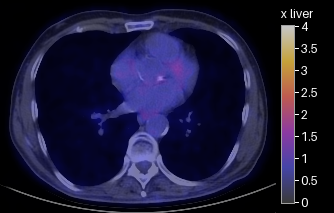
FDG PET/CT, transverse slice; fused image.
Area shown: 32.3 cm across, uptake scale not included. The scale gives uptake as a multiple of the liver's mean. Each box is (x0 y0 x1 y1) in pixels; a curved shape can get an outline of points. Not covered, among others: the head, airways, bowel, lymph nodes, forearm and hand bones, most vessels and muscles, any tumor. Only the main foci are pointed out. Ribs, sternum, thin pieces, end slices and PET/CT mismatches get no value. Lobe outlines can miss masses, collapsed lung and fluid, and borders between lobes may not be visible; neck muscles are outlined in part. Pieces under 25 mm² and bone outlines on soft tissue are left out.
Chest.
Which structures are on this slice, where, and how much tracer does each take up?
Structures:
Left lower lobe: (160 89 243 179); mean uptake 0.3 times the liver's
Right lower lobe: (37 89 137 184); mean uptake 0.3 times the liver's
Right middle lobe: (36 31 127 101); mean uptake 0.2 times the liver's
Left upper lobe: (173 29 243 98); mean uptake 0.2 times the liver's
Right upper lobe: (96 31 138 43)
Myocardium: (166 57 196 87)
Left atrium: (127 80 177 110); mean uptake 0.8 times the liver's
Right atrium: (110 51 133 89); mean uptake 0.8 times the liver's
Right ventricle: (145 34 180 61); mean uptake 0.7 times the liver's
Aorta: (146 114 168 136) and (134 58 155 79); mean uptake 0.8 times the liver's
Left deep back muscles: (148 178 179 193); mean uptake 0.4 times the liver's
Right deep back muscles: (112 178 139 194); mean uptake 0.4 times the liver's
Sternum: (124 20 153 31)
Vertebrae (parts of two levels): (128 133 157 171) and (129 164 138 172) and (128 171 156 186)
Right ribs: (31 55 41 80) and (32 101 37 120) and (38 133 46 155) and (114 159 128 180) and (55 172 79 190)
Left ribs: (220 34 237 49) and (244 70 249 88) and (242 105 248 124) and (224 143 238 168) and outline 159,157 164,168 169,173 183,180 196,182 196,184 180,184 169,178 158,166 157,161